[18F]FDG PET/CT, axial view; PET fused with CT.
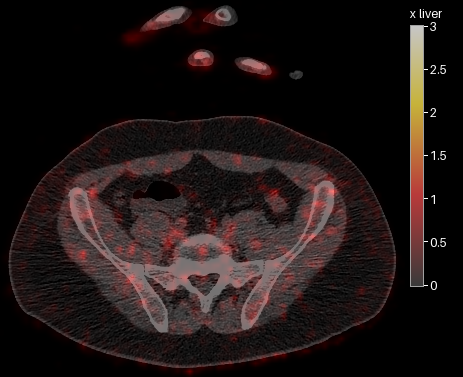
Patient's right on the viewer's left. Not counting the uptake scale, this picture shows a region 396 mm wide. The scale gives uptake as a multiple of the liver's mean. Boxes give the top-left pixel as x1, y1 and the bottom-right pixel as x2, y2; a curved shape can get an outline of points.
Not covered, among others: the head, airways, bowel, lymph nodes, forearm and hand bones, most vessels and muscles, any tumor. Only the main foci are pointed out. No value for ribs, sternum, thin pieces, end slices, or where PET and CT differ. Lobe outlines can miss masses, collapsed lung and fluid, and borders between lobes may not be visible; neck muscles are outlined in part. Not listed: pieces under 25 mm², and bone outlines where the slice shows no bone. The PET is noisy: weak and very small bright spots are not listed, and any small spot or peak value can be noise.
Pelvis.
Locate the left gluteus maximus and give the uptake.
Outline 299,287 303,287 303,291 286,310 275,316 268,316 268,307 271,304 292,294; mean uptake 0.2 times the liver's.
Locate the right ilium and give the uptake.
Outline 74,187 86,192 93,222 104,243 120,260 143,266 147,283 166,307 166,331 157,330 151,322 130,280 80,233 71,216 68,197; mean uptake 0.2 times the liver's.
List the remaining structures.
Left gluteus medius: outline 337,207 343,210 344,229 335,253 320,271 292,293 281,299 274,296 277,281 321,236; mean uptake 0.2 times the liver's
Left iliopsoas: x1=230 y1=194 x2=312 y2=256; mean uptake 0.1 times the liver's
Right gluteus maximus: outline 100,289 110,290 129,301 138,309 143,323 134,323 103,296; mean uptake 0.1 times the liver's
Right iliac artery: x1=174 y1=218 x2=186 y2=226
Left ilium: outline 324,180 333,186 333,208 326,223 281,270 255,322 249,328 242,328 242,307 264,274 265,261 286,254 302,236 310,219 314,187; mean uptake 0.3 times the liver's
Right iliac vein: x1=168 y1=227 x2=184 y2=242
Right iliopsoas: x1=91 y1=203 x2=169 y2=260; mean uptake 0.2 times the liver's
Vertebra: x1=184 y1=234 x2=219 y2=245
Right deep back muscles: x1=170 y1=297 x2=199 y2=331; mean uptake 0.1 times the liver's
Left deep back muscles: x1=211 y1=295 x2=238 y2=331; mean uptake 0.1 times the liver's
Left iliac vein: x1=214 y1=226 x2=233 y2=242
Sacrum: outline 224,254 236,263 261,260 263,269 243,285 227,283 210,300 207,311 202,310 199,295 186,286 167,289 145,274 145,264 169,267 180,257 201,263; mean uptake 0.2 times the liver's
Right gluteus medius: outline 59,220 66,220 102,260 132,284 138,302 131,302 115,289 94,279 67,253 57,231; mean uptake 0.2 times the liver's
Left iliac artery: x1=222 y1=217 x2=230 y2=225